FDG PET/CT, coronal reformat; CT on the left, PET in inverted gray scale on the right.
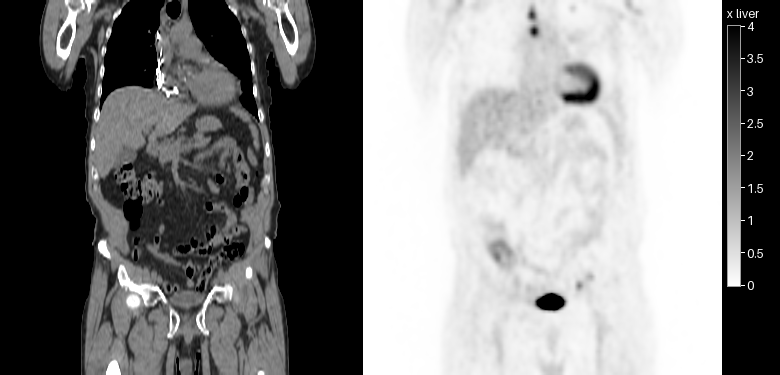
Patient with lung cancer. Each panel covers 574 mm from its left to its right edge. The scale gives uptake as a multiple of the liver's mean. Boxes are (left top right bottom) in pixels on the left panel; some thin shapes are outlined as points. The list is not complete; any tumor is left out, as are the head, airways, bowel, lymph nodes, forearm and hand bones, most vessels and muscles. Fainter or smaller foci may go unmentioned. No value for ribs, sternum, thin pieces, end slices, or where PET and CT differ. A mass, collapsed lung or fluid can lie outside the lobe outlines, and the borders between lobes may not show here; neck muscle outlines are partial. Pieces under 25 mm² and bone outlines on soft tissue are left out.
The plane lies in the middle of the trunk.
The bladder is at (170 291 203 305), peak above the display maximum of 4 x liver. Gallbladder, (115 147 136 168), about 0.3 x liver. Liver (95 87 196 177): here 1.0 times the whole liver's mean. Lower lobe of the left lung at (241 91 256 118). Lower lobe of the right lung at (101 94 106 102). Middle lobe of the right lung, (103 56 155 93), about 0.2 x liver. The upper lobe of the left lung is at (188 0 252 93), about 0.3 x liver. Upper lobe of the right lung, (105 0 163 61), about 0.2 x liver. Pancreas, (159 137 184 165) and (188 131 208 146), about 0.7 x liver. Spleen at outline 232,109 241,109 242,112 245,112 251,124 255,125 257,140 259,141 257,149 254,146 254,137 250,130 250,122 245,121 244,118 240,118. Stomach with its contents (196 116 221 130): about 0.8 x liver. The heart muscle is at outline 211,62 216,62 217,66 226,69 235,81 234,96 230,102 225,102 224,105 204,105 203,102 197,102 196,99 192,99 190,93 192,91 193,94 196,94 197,97 202,97 203,100 220,100 221,97 226,96 228,84 224,75 220,71 203,71 204,66 210,66, about 3.2 x liver. The left atrium is at (188 72 196 86). The right atrium is at (156 69 181 96), about 0.8 x liver. Left ventricle (191 72 227 99): about 1.6 x liver. Aorta (171 22 192 43): about 0.8 x liver. Left iliac or femoral artery: (218 269 224 274). The right external iliac artery is at (151 272 155 274). Left external iliac or femoral vein at (215 275 222 283). Right external iliac or femoral vein at (151 275 155 283). Portal or splenic vein at (178 144 189 152) and (144 128 148 133). The pulmonary artery is at (177 37 200 58), about 0.8 x liver. The left iliopsoas muscle is at (224 250 259 321), about 0.3 x liver. The right iliopsoas muscle is at (113 256 149 283) and (113 309 129 333), about 0.4 x liver. The left acetabulum and pubis are at outline 226,284 231,287 230,299 222,299 221,302 218,302 217,299 211,299 207,303 203,312 203,324 208,333 202,333 197,327 197,312 203,308 203,303 213,290 213,287 225,287, about 0.5 x liver. Left pelvic bone: (246 269 250 277). Left iliac bone at (265 237 269 246). Right pelvic bone around the acetabulum, outline 120,266 123,266 126,277 129,278 132,284 151,284 152,287 158,287 166,302 152,302 151,305 145,305 140,293 130,290 129,286 121,286 118,277, about 0.7 x liver. Right pubis: (168 309 178 336). Right iliac bone: (98 241 108 255). Left femur at (258 372 263 374). The right femur is at (127 294 140 308) and (106 359 120 374). Left humerus (267 0 297 55): about 0.3 x liver. Right humerus, (56 0 84 58), about 0.4 x liver. The left scapula is at (262 0 267 5). The right scapula is at (84 0 95 11). Right ribs: (114 9 120 18) and (106 28 110 36) and (102 47 105 55) and (100 66 103 77) and (98 84 101 96) and (94 109 98 121) and (91 141 94 149) and (91 166 96 177). Left ribs at (229 6 236 15) and (241 28 245 36) and (247 44 250 52) and (250 62 254 74) and (253 84 255 96) and (258 109 262 121) and (266 144 268 155) and (266 175 269 180).
There is a focus of increased uptake in the chest, near the midline, next to the aorta (up to 3.9 x liver), at (166 25 174 36). Focal uptake in the chest, near the midline, at (165 6 173 21): up to 3.2 x liver.
There is increased uptake outside the named organs at (133 253 135 258) (up to 2.1 x liver).